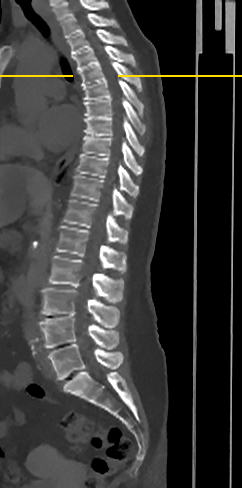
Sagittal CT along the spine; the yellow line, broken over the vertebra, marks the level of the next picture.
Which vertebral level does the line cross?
Level: T5.
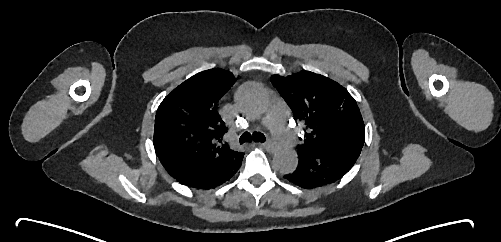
CT, axial slice, soft-tissue window.
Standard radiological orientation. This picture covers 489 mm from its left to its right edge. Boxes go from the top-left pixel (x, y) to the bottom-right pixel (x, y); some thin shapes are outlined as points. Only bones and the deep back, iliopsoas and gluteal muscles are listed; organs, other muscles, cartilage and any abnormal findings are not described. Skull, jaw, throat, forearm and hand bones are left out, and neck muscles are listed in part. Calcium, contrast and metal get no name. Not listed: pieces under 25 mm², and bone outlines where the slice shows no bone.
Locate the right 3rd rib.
At (152, 92) to (165, 112).
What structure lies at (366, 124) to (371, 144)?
Left 4th rib.
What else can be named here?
Right 2nd rib: (186, 64) to (214, 78)
Left deep back muscles: (263, 190) to (294, 209)
Part of T6: (261, 178) to (271, 186)
Right humerus: (69, 80) to (89, 100)
Left 5th rib: (337, 166) to (359, 188)
T5 vertebra: (244, 149) to (271, 177) and (240, 181) to (274, 203)
Right deep back muscles: (223, 192) to (254, 211)
Right 4th rib: (146, 139) to (155, 163)
Right scapula: (119, 175) to (144, 202)
Sternum: (240, 58) to (281, 71)
Left 2nd rib: (303, 65) to (326, 75)
Left 6th rib: (271, 173) to (302, 193)
Right 6th rib: (211, 173) to (242, 195)
Left 3rd rib: (347, 85) to (360, 101)
Right 5th rib: (171, 182) to (193, 195)
Left humerus: (430, 74) to (450, 96)